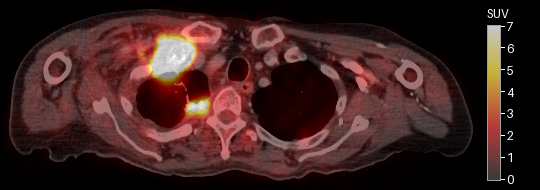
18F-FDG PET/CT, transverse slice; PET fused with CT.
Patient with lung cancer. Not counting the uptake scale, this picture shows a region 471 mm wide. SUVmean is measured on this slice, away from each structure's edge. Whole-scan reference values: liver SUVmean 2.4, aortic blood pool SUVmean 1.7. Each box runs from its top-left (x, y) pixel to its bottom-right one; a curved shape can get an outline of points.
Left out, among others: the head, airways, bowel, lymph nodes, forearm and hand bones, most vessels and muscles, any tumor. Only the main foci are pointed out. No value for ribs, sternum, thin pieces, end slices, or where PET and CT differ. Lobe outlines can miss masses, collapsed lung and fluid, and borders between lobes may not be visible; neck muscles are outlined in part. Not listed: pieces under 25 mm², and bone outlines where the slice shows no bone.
Chest.
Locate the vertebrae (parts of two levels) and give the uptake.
At (213, 88) to (240, 114) and outline (210, 117) (215, 117) (224, 125) (238, 119) (245, 122) (243, 127) (229, 137) (226, 158) (221, 155) (223, 142) (220, 135) (207, 122) and (247, 131) to (255, 139); mean SUV 1.9.
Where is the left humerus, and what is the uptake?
At (395, 60) to (422, 89); mean SUV 0.9.
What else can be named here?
Right humerus: (43, 51) to (70, 84); mean SUV 0.9
Upper lobe of the right lung: (149, 114) to (180, 125)
Left ribs: (285, 47) to (304, 62) and (321, 66) to (339, 79) and (337, 97) to (345, 114) and outline (255, 125) (274, 137) (292, 142) (308, 139) (321, 131) (326, 131) (326, 134) (311, 147) (284, 148) (259, 137)
Left paraspinal muscles: (232, 134) to (259, 155); mean SUV 1.5
Left clavicle: (253, 25) to (283, 47); mean SUV 1.1
Upper lobe of the left lung: (252, 63) to (336, 139); mean SUV 0.5, well below the liver
Right paraspinal muscles: (189, 129) to (219, 156); mean SUV 1.3
Right scapula: outline (101, 98) (106, 100) (121, 132) (138, 147) (157, 154) (158, 159) (134, 147) (119, 133) (107, 114) (99, 114) (95, 110) (93, 102)
Left scapula: outline (358, 115) (367, 120) (364, 129) (352, 133) (327, 152) (300, 160) (304, 154) (323, 150) (336, 143) (349, 130)
Right ribs: (130, 66) to (149, 79) and (123, 99) to (131, 114) and (149, 124) to (192, 141)
Right clavicle: (182, 22) to (219, 43); mean SUV 2.0
A focus of increased uptake lies in the chest, right of the midline, next to the right clavicle, at (147, 32) to (196, 84); peak above the display maximum of SUV 7. There is a focus of increased uptake in the chest, right of the midline, next to the spine (peak above the display maximum of SUV 7), at (185, 96) to (209, 117). There is a focus of increased uptake in the chest, right of the midline (SUV up to 3.5 here), at (139, 51) to (144, 58).